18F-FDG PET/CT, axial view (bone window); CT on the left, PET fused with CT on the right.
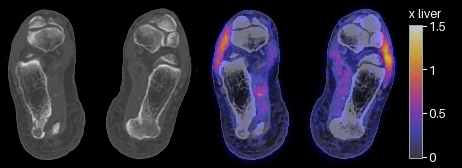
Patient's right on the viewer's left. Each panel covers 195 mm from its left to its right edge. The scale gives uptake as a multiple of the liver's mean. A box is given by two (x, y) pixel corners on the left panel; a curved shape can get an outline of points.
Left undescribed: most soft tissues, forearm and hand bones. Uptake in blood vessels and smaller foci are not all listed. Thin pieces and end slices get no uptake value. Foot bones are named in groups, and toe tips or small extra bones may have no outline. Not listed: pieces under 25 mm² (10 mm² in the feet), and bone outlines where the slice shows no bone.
The slice passes through the ankles or feet.
| Structure | Location | Uptake |
|---|---|---|
| left tarsal bones | (126, 13)-(180, 139) | mean uptake 0.1 times the liver's |
| right tarsal bones | (15, 14)-(65, 138) | mean uptake 0.1 times the liver's |
A focus of increased uptake lies in the right ankle or foot, next to the right tarsal bones, at (16, 33)-(23, 51); peak uptake 1.0 times the liver's mean. Blood vessels and other physiologic uptake can look like this, as can disease.